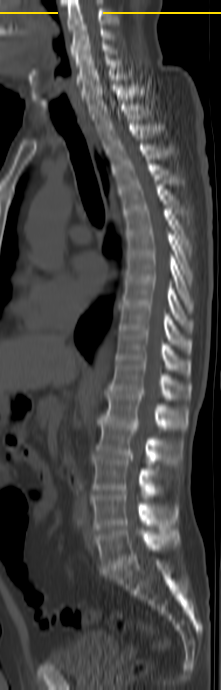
Sagittal CT along the spine; the yellow line, broken over the vertebra, marks the level of the next picture.
The line runs through the body of C2.
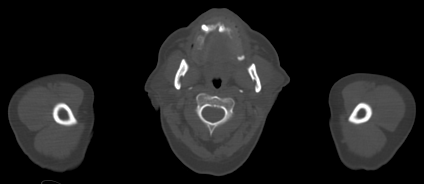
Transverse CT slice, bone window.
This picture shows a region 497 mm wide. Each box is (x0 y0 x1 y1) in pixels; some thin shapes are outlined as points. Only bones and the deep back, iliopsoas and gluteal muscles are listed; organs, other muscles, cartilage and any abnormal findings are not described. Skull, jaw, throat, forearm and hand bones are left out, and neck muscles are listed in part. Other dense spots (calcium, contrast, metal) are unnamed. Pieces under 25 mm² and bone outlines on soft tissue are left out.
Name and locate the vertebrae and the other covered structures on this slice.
C2 vertebra at (196 93 234 134). Left humerus at (349 102 372 124). The right humerus is at (52 102 75 125).